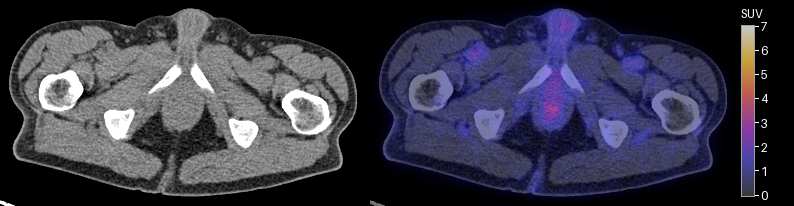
[18F]FDG PET/CT, transverse slice; CT on the left, PET fused with CT on the right.
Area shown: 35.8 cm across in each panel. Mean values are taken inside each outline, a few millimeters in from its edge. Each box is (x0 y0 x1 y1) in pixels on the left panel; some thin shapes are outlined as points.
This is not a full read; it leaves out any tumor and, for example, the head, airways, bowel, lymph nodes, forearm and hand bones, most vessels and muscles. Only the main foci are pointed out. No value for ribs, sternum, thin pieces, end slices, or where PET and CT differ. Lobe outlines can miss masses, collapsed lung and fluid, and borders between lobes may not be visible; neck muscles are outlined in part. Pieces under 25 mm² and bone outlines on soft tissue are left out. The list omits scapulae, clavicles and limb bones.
The slice passes through the pelvis.
Left gluteus maximus (184 139 325 183): SUVmean about 0.5. Right gluteus maximus (36 116 157 176): SUVmean about 0.5. Left iliopsoas at (278 74 295 90). Right iliopsoas at (75 62 89 75). Left hip bone (228 119 258 148) and (191 64 215 97): SUVmean about 0.9. Right hip bone, (104 110 133 138) and outline 174,66 178,67 179,74 169,85 154,91 152,94 148,94 157,82 167,74 168,70, SUVmean about 0.8.